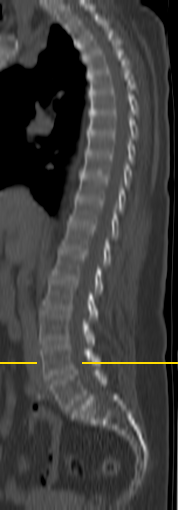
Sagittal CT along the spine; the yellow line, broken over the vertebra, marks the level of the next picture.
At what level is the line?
The line runs through the body of L4.
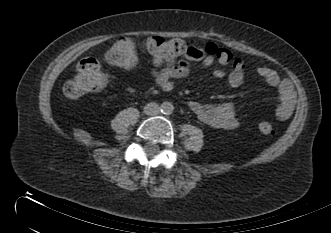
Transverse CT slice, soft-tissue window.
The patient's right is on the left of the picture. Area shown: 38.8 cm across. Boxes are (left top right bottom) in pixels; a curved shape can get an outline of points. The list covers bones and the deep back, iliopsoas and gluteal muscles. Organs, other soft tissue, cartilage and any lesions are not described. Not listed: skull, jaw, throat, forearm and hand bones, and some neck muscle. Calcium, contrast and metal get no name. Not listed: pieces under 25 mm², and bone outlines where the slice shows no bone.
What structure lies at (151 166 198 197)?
Left deep back muscles.
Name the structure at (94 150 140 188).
Right deep back muscles.
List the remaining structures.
L4 vertebra: (137 116 172 143) and outline 138,147 148,161 163,153 170,165 166,167 159,163 151,166 146,176 145,166 138,159 128,160 132,151
Left psoas: (182 125 201 151)
Right psoas: (113 109 138 136)
Part of L5: (125 144 137 160) and (166 152 175 165)